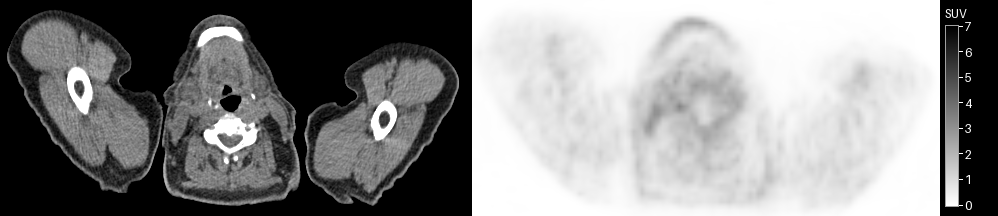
18F-FDG PET/CT, transverse slice; CT on the left, PET in inverted gray scale on the right.
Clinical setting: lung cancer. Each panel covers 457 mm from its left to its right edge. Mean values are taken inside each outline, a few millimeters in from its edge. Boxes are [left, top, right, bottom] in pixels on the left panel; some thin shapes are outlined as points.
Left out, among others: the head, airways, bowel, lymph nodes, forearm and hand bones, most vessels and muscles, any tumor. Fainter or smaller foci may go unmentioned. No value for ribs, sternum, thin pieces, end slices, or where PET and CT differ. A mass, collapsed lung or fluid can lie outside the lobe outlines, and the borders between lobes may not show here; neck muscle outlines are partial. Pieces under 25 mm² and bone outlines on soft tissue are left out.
Level of the middle cervical spine.
The left humerus is at [371, 100, 396, 140], SUVmean 0.9. Right humerus, [67, 66, 91, 113], SUVmean 0.8. The cervical vertebra is at [204, 118, 257, 152], SUVmean 1.8.